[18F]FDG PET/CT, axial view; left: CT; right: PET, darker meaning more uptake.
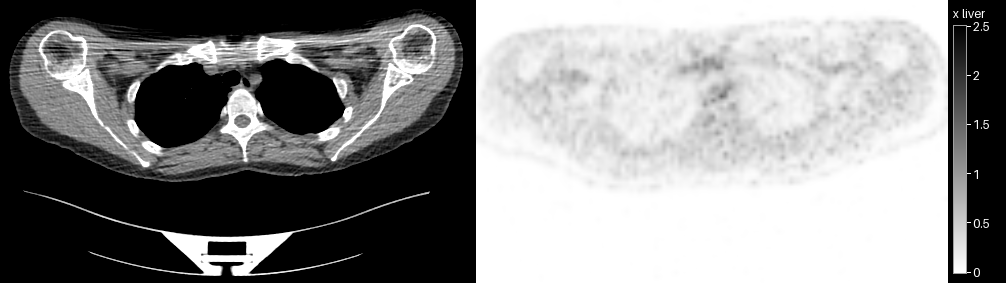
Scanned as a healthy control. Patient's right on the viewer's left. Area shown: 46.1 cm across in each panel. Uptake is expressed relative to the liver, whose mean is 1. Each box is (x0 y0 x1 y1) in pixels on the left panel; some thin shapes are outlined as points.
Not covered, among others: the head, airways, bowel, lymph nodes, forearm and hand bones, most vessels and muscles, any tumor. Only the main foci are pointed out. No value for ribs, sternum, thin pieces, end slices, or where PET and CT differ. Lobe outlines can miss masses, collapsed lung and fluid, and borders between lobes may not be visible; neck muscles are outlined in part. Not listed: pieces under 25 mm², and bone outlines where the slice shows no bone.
The slice passes through the chest.
On this slice:
- Left upper lobe: (255 60 340 133); mean uptake 0.2 times the liver's
- Right upper lobe: (138 64 231 145); mean uptake 0.2 times the liver's
- Left deep back muscles: (249 133 279 157); mean uptake 0.5 times the liver's
- Right deep back muscles: (206 135 239 158); mean uptake 0.4 times the liver's
- Left clavicle: (254 37 297 59); mean uptake 0.2 times the liver's
- Right clavicle: (185 41 219 62); mean uptake 0.3 times the liver's
- Left humerus: (389 24 435 74); mean uptake 0.2 times the liver's
- Right humerus: (39 30 86 80); mean uptake 0.3 times the liver's
- Left scapula: outline 390,63 410,74 412,79 397,88 375,120 332,159 379,111; mean uptake 0.3 times the liver's
- Right scapula: outline 84,68 88,69 92,82 99,119 127,148 100,124 80,94 64,86 64,80 and (130 151 148 165); mean uptake 0.5 times the liver's
- Sternum: (218 44 232 53)
- Vertebra: outline 235,93 250,95 256,105 256,118 271,127 254,132 245,142 247,160 243,160 239,139 220,131 228,125 228,102; mean uptake 0.5 times the liver's
- Right ribs: (157 55 188 69) and (128 82 139 101) and (128 119 137 134) and (143 141 159 154)
- Left ribs: (286 53 316 69) and (334 79 345 97) and (343 107 351 120) and (319 129 338 140)